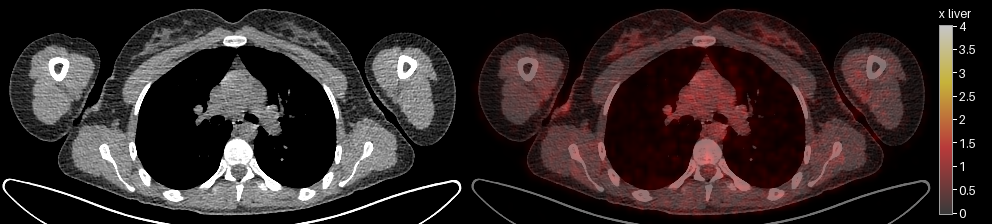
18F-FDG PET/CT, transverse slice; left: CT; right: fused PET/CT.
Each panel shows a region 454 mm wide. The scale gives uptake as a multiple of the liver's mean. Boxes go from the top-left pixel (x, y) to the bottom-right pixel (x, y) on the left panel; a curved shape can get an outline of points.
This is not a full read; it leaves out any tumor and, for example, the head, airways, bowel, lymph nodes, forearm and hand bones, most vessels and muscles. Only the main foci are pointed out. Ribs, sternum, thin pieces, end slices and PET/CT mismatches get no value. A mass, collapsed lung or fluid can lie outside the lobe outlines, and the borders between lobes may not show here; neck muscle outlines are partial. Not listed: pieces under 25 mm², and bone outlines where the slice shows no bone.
The slice passes through the chest.
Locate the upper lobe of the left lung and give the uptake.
At (238, 47) to (336, 143); about 0.3 x liver.
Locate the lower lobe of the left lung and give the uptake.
At (254, 127) to (334, 187); about 0.3 x liver.
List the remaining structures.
Right humerus: (48, 57) to (69, 80); about 0.3 x liver
Upper lobe of the right lung: (137, 47) to (236, 163); about 0.2 x liver
Right paraspinal muscles: (207, 185) to (235, 204); about 0.5 x liver
Left humerus: (397, 55) to (416, 78); about 0.3 x liver
Aorta: (221, 70) to (245, 94) and (240, 122) to (257, 140); about 0.9 x liver
Left scapula: (339, 142) to (372, 185)
Vertebrae (parts of two levels): (225, 140) to (252, 159) and (225, 167) to (235, 179) and (242, 167) to (253, 181) and (257, 182) to (266, 189) and (237, 185) to (243, 199)
Left ribs: (324, 83) to (338, 116) and (336, 145) to (341, 162) and (251, 160) to (281, 190) and (324, 173) to (332, 187) and (298, 188) to (315, 199)
Lower lobe of the right lung: (143, 121) to (231, 189); about 0.3 x liver
Left paraspinal muscles: (244, 184) to (273, 204); about 0.4 x liver
Pulmonary artery: outline (251, 77) (258, 80) (266, 91) (264, 106) (278, 122) (278, 133) (268, 132) (262, 119) (249, 107) (230, 115) (207, 112) (211, 105) (239, 93); about 0.8 x liver
Right ribs: (134, 82) to (150, 112) and (130, 142) to (135, 158) and (200, 160) to (225, 190) and (139, 168) to (149, 184) and (164, 190) to (181, 201)
Right scapula: (100, 144) to (133, 190)
Sternum: (224, 35) to (245, 46)